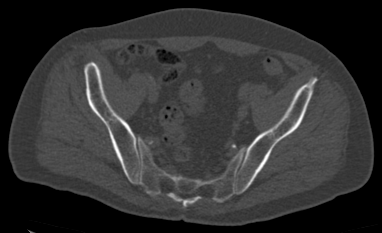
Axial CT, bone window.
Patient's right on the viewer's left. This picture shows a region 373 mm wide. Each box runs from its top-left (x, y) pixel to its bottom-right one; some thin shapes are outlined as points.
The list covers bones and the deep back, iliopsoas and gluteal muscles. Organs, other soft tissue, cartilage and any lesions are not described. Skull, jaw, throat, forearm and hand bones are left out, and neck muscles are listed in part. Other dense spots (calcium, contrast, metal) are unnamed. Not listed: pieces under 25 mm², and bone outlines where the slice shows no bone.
Pelvic level.
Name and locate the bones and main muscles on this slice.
| Structure | Location |
|---|---|
| left ilium | outline (311, 77) (316, 80) (298, 127) (273, 146) (249, 187) (236, 193) (234, 180) (242, 164) (243, 151) (282, 116) (294, 92) |
| right ilium | outline (90, 61) (101, 72) (105, 96) (135, 135) (141, 160) (135, 179) (126, 177) (110, 132) (86, 97) (83, 69) |
| sacrum | outline (139, 140) (149, 149) (157, 168) (191, 180) (209, 181) (221, 177) (237, 152) (242, 151) (233, 180) (233, 193) (217, 202) (213, 199) (216, 186) (203, 184) (198, 188) (201, 197) (183, 207) (181, 202) (168, 196) (174, 190) (174, 181) (166, 174) (156, 177) (159, 193) (147, 193) (139, 184) (142, 168) |
| right deep back muscles | (157, 197) to (166, 200) |
| left gluteus maximus | (237, 165) to (333, 207) |
| right gluteus maximus | outline (42, 135) (84, 152) (129, 181) (141, 195) (141, 202) (126, 199) (95, 182) (46, 165) (37, 151) |
| left gluteus medius | outline (333, 94) (341, 97) (346, 108) (346, 123) (338, 153) (330, 159) (268, 171) (271, 163) (288, 146) (319, 127) |
| right gluteus medius | (42, 68) to (112, 156) |
| left gluteus minimus | outline (320, 86) (329, 88) (332, 96) (313, 130) (292, 144) (279, 147) (280, 141) (299, 127) (314, 92) |
| right gluteus minimus | outline (71, 63) (79, 66) (85, 99) (104, 126) (104, 133) (88, 122) (74, 102) (70, 87) |
| left iliopsoas | (247, 71) to (310, 128) |
| right iliopsoas | (89, 51) to (144, 116) |